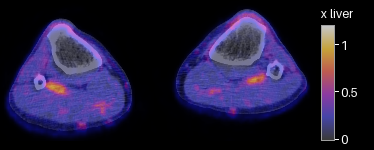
FDG PET/CT, transverse slice; PET fused with CT.
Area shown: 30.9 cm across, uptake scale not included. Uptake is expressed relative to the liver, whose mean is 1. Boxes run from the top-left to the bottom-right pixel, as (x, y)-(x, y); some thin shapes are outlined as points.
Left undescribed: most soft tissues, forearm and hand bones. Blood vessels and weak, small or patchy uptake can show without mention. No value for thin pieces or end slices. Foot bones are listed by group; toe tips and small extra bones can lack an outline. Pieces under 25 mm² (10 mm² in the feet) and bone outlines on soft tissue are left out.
The slice passes through the lower legs.
Left fibula: (267, 61)-(283, 79). Right fibula: (34, 74)-(45, 89). Left tibia (209, 17)-(266, 65): about 0.1 x liver. Right tibia, (47, 24)-(101, 74), about 0.1 x liver.